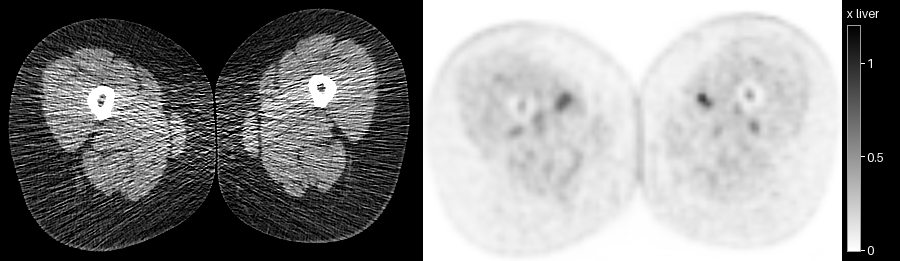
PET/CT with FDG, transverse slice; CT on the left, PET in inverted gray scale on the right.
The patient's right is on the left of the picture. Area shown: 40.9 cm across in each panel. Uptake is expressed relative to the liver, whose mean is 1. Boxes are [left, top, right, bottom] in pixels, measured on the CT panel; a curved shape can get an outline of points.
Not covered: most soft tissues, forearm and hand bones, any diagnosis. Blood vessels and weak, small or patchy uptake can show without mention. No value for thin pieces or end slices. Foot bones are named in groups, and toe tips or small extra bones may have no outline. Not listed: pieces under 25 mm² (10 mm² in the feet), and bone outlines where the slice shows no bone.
The slice passes through the thighs.
| Structure | Location | Uptake |
|---|---|---|
| left femur | [308, 74, 336, 107] | mean uptake 0.2 times the liver's |
| right femur | [87, 85, 115, 120] | mean uptake 0.2 times the liver's |